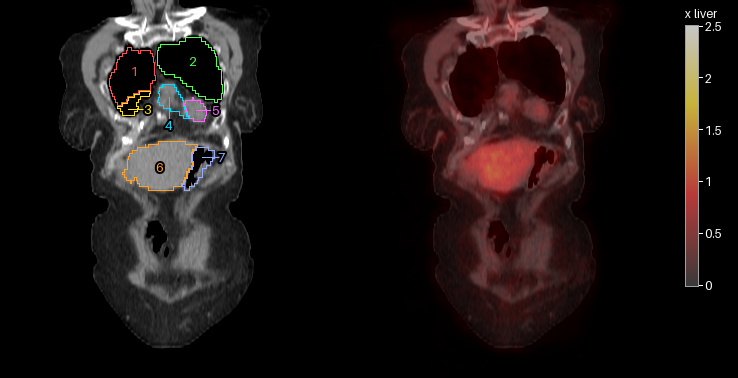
[18F]FDG PET/CT, coronal view; CT on the left, PET fused with CT on the right.
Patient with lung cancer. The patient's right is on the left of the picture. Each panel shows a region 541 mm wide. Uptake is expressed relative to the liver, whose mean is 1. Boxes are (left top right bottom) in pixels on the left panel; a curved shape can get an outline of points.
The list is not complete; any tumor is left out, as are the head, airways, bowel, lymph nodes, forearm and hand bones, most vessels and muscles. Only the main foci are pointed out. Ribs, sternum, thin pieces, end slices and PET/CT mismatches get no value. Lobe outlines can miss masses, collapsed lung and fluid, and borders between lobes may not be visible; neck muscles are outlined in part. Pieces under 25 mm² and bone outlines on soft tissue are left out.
The plane lies in the front part of the trunk.
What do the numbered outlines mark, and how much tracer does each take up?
1: upper lobe of the right lung, about 0.2 x liver
2: upper lobe of the left lung, about 0.1 x liver
3: middle lobe of the right lung
4: right ventricle
5: heart muscle
6: liver, mean uptake on this slice 0.9 times the whole liver's mean
7: stomach with its contents, about 0.3 x liver
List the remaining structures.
Left clavicle: (166 9 204 27); about 0.5 x liver
Right clavicle: (117 19 145 30)
Sternum: (140 25 174 46) and (158 112 162 118)
Right ribs: (117 47 123 52) and (101 84 109 96) and (110 112 115 115)
Left ribs: (215 47 219 52) and (220 62 224 71) and (223 81 227 96) and (213 109 224 127) and (225 137 227 143)